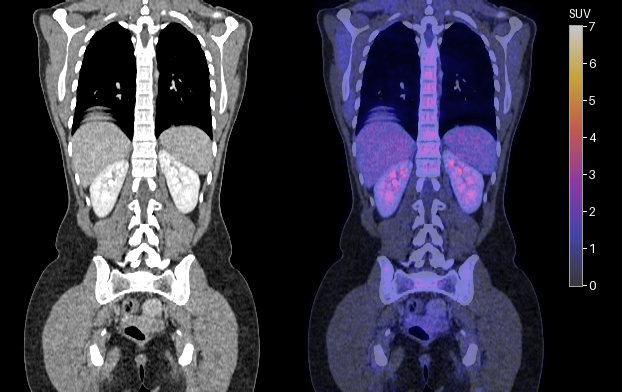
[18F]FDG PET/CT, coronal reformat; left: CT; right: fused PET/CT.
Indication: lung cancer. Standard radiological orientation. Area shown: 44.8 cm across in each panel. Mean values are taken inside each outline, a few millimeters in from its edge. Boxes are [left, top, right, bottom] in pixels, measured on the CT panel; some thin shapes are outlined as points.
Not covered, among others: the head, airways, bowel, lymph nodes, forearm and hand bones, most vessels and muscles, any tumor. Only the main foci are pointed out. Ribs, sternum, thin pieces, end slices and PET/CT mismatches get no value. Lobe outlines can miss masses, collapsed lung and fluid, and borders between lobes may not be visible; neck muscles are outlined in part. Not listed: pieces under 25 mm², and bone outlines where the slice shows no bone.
The plane lies in the back part of the trunk.
Right adrenal at [126, 154, 128, 158]. Left kidney [158, 150, 198, 211]: mean SUV 2.1, above the liver. The right kidney is at [90, 159, 127, 215], mean SUV 2.1, above the liver. The liver is at [73, 114, 129, 187], mean SUV 1.8. Lower lobe of the left lung [156, 47, 211, 138]: mean SUV 0.5, well below the liver. Lower lobe of the right lung, [72, 49, 134, 140], mean SUV 0.6, well below the liver. Upper lobe of the left lung [157, 23, 208, 74]: mean SUV 0.4, well below the liver. The upper lobe of the right lung is at [84, 23, 132, 59], mean SUV 0.5, well below the liver. The spleen is at [160, 128, 211, 173], mean SUV 1.7, similar to the liver. The aorta is at [154, 69, 158, 95]. Left paraspinal muscles [158, 225, 179, 256] and [149, 0, 165, 20]: mean SUV 1.0. Right paraspinal muscles [104, 225, 128, 258] and [123, 0, 141, 20]: mean SUV 0.7. The left gluteus maximus is at [194, 291, 234, 391], mean SUV 0.4. Right gluteus maximus, [46, 285, 94, 391] and [104, 356, 114, 374], mean SUV 0.4. Left gluteus medius [189, 261, 206, 301]: mean SUV 0.4. Right gluteus medius [83, 263, 95, 301]: mean SUV 0.5. The left psoas muscle is at [158, 173, 167, 198]. Right psoas muscle at [121, 174, 129, 202]. The left iliac bone is at [173, 255, 193, 305], mean SUV 1.4. The left ischium is at [179, 343, 192, 365], mean SUV 0.9. Left pelvic bone at [177, 330, 180, 333]. Right iliac bone [93, 255, 109, 303]: mean SUV 1.4. The right ischium is at [90, 345, 101, 365], mean SUV 0.8. The right pelvic bone is at [102, 330, 104, 335]. The sacrum is at [107, 270, 175, 299], mean SUV 1.4. The left scapula is at outline 228,17 231,17 232,19 234,19 236,21 236,27 228,34 227,37 225,38 225,40 223,41 221,47 221,61 220,63 222,68 222,76 226,92 226,100 225,101 225,106 222,112 220,112 220,98 221,97 221,73 220,72 221,68 220,67 220,60 221,58 220,57 220,49 218,48 218,45 216,44 214,39 212,38 212,36 220,36 221,34 223,34 226,31 225,19 227,19, mean SUV 0.8. The right scapula is at outline 57,9 63,9 65,11 65,22 71,28 80,28 73,34 67,45 66,67 64,75 64,95 62,98 59,98 58,83 60,71 65,65 66,45 68,38 62,26 53,16 54,11 56,11, mean SUV 1.0. The vertebrae (parts of 18 levels) are at [143, 0, 146, 3] and [140, 6, 148, 14] and [161, 11, 164, 14] and [137, 17, 152, 25] and [128, 24, 141, 33] and [148, 24, 158, 33] and [135, 36, 153, 52] and [137, 54, 152, 67] and [137, 68, 152, 80] and [135, 81, 152, 93] and [135, 94, 152, 108] and [134, 111, 153, 123] and [133, 126, 155, 140] and [132, 143, 155, 157] and [132, 159, 155, 175] and [133, 178, 138, 190] and [149, 178, 155, 188] and [128, 199, 139, 222] and [147, 199, 161, 224] and [128, 216, 134, 228] and [153, 216, 158, 228] and [132, 225, 153, 243] and [129, 238, 131, 243] and [156, 238, 157, 245] and [128, 244, 155, 260] and [146, 255, 170, 267] and [131, 261, 139, 265], mean SUV 2.0. Right ribs: [106, 15, 112, 20] and [119, 23, 127, 27] and [85, 30, 94, 40] and [131, 36, 134, 44] and [79, 47, 84, 55] and [76, 62, 80, 72] and [72, 81, 76, 91] and [71, 98, 75, 110] and [69, 116, 72, 128] and [68, 143, 71, 155] and [76, 174, 78, 183] and [86, 197, 89, 203]. The left ribs are at [170, 11, 190, 25] and [160, 24, 166, 27] and [196, 36, 203, 46] and [154, 38, 157, 44] and [204, 51, 209, 61] and [208, 66, 213, 74] and [210, 81, 214, 91] and [210, 98, 214, 110] and [212, 116, 214, 128] and [213, 143, 216, 155] and [207, 173, 209, 183] and [199, 193, 202, 200].